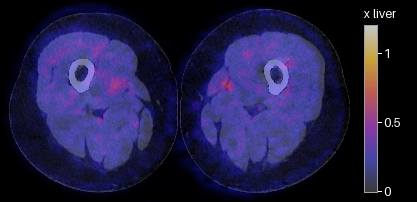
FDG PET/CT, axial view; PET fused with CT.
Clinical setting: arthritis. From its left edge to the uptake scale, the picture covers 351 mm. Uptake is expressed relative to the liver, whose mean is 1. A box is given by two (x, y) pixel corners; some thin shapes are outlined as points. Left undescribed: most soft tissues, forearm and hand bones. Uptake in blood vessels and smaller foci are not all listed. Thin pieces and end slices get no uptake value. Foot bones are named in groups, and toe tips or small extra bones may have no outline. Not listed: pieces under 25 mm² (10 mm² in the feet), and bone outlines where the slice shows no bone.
Thighs.
Structures:
Left femur: (264, 57)-(288, 93); about 0.2 x liver
Right femur: (69, 57)-(94, 92); about 0.2 x liver